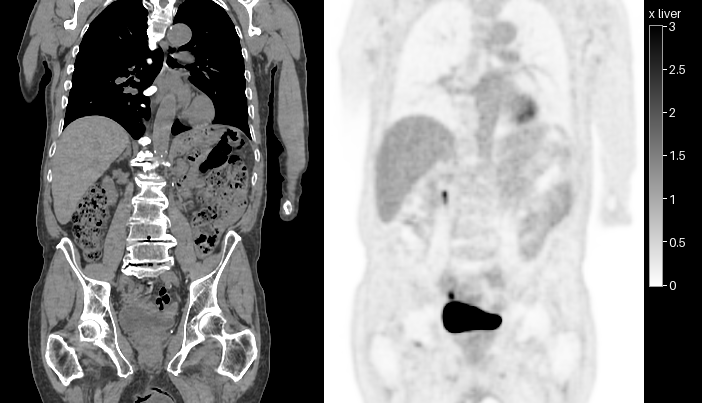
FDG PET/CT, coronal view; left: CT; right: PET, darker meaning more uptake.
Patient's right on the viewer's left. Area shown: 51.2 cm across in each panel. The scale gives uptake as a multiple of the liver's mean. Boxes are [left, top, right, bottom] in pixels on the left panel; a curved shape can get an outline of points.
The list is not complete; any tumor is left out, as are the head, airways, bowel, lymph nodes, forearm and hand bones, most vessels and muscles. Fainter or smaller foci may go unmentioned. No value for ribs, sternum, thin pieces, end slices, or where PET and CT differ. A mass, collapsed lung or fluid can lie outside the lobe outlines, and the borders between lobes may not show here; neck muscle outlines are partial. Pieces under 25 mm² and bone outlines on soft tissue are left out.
The plane lies in the middle of the trunk.
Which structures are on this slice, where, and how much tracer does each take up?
[{"structure": "right adrenal gland", "location": "[119, 144, 130, 160]"}, {"structure": "urinary bladder", "location": "[119, 306, 174, 333]", "uptake": "peak over 3 x liver, where the scale ends"}, {"structure": "right kidney", "location": "[102, 177, 111, 188]"}, {"structure": "liver", "location": "[52, 117, 128, 225]", "uptake": "mean uptake on this slice 1.0 times the whole liver's mean"}, {"structure": "left lower lobe", "location": "outline 226,114 232,114 246,123 249,140 245,133 235,126 213,124 216,119 and [171, 122, 188, 135]"}, {"structure": "right lower lobe", "location": "[63, 45, 162, 140]", "uptake": "mean uptake 0.2 times the liver's"}, {"structure": "left upper lobe", "location": "[174, 0, 246, 121]", "uptake": "mean uptake 0.2 times the liver's"}, {"structure": "right upper lobe", "location": "[74, 0, 147, 66]", "uptake": "mean uptake 0.1 times the liver's"}, {"structure": "pancreas", "location": "[178, 161, 186, 172]"}, {"structure": "stomach", "location": "[175, 129, 219, 154]", "uptake": "mean uptake 0.8 times the liver's"}, {"structure": "myocardium", "location": "[182, 95, 215, 125]", "uptake": "mean uptake 1.4 times the liver's"}, {"structure": "left atrium", "location": "[179, 89, 188, 103] and [166, 82, 175, 87]"}, {"structure": "left ventricle", "location": "[193, 106, 200, 112]"}, {"structure": "aorta", "location": "[152, 95, 175, 159] and [168, 26, 190, 47]", "uptake": "mean uptake 0.9 times the liver's"}, {"structure": "left iliac vein", "location": "[162, 271, 178, 283]"}, {"structure": "right iliac vein", "location": "[121, 280, 123, 286]"}, {"structure": "pulmonary artery", "location": "[179, 51, 191, 61]", "uptake": "mean uptake 1.0 times the liver's"}, {"structure": "left gluteus maximus", "location": "[222, 384, 234, 402]", "uptake": "mean uptake 0.3 times the liver's"}, {"structure": "right gluteus maximus", "location": "[69, 388, 81, 402]", "uptake": "mean uptake 0.2 times the liver's"}, {"structure": "left gluteus medius", "location": "[227, 243, 252, 323]", "uptake": "mean uptake 0.2 times the liver's"}, {"structure": "right gluteus medius", "location": "[44, 251, 72, 333]", "uptake": "mean uptake 0.3 times the liver's"}, {"structure": "left gluteus minimus", "location": "[216, 268, 238, 326]", "uptake": "mean uptake 0.3 times the liver's"}, {"structure": "right gluteus minimus", "location": "outline 72,271 79,278 84,290 82,313 72,329 56,333 68,323 74,311 75,292 71,279", "uptake": "mean uptake 0.3 times the liver's"}, {"structure": "left iliopsoas", "location": "outline 172,204 175,205 186,221 197,262 215,254 222,245 223,251 219,263 204,276 191,276 186,268 181,266 177,258 175,251 177,237 172,232 169,216 169,208", "uptake": "mean uptake 0.2 times the liver's"}, {"structure": "right iliopsoas", "location": "outline 125,196 128,210 126,215 126,238 124,239 123,253 120,256 120,260 109,279 96,279 88,276 83,272 82,268 88,264 99,264 103,260 105,237 109,232 111,221", "uptake": "mean uptake 0.2 times the liver's"}, {"structure": "left ilium, acetabulum and ischium", "location": "outline 229,230 233,230 238,234 239,239 215,283 215,299 220,313 202,322 201,326 205,334 204,339 191,347 185,360 181,362 180,371 177,374 173,374 168,370 168,366 171,359 181,349 183,330 185,329 190,302 190,284 192,281 206,276 218,266 223,257 225,239", "uptake": "mean uptake 0.3 times the liver's"}, {"structure": "right ilium, acetabulum and ischium", "location": "outline 62,237 68,237 70,240 73,246 75,263 86,276 94,280 108,281 109,283 108,304 115,327 117,345 120,354 132,369 131,373 126,377 119,376 116,365 110,356 92,340 94,328 91,324 85,323 82,316 85,305 83,284 74,272 62,248 56,247 61,242", "uptake": "mean uptake 0.3 times the liver's"}, {"structure": "sacrum", "location": "[129, 265, 168, 277]", "uptake": "mean uptake 0.4 times the liver's"}, {"structure": "left femur", "location": "[199, 312, 257, 381]", "uptake": "mean uptake 0.1 times the liver's"}, {"structure": "right femur", "location": "[45, 334, 82, 386] and [79, 319, 99, 342]", "uptake": "mean uptake 0.1 times the liver's"}, {"structure": "left humerus", "location": "[284, 201, 291, 213]"}, {"structure": "left scapula", "location": "outline 238,0 258,0 251,7 251,24 259,29 258,34 250,36 249,13 246,7", "uptake": "mean uptake 0.3 times the liver's"}, {"structure": "right scapula", "location": "outline 74,0 85,0 82,0 79,3 76,13 76,24 72,30 71,28 66,28 64,23 68,19 72,19 74,17", "uptake": "mean uptake 0.3 times the liver's"}, {"structure": "vertebrae (parts of 8 levels)", "location": "[151, 0, 173, 21] and [151, 19, 168, 34] and [149, 32, 161, 47] and [145, 163, 156, 170] and [148, 173, 155, 178] and [138, 183, 160, 200] and [133, 201, 163, 222] and [130, 221, 164, 239] and [128, 242, 168, 263]", "uptake": "mean uptake 0.5 times the liver's"}, {"structure": "right ribs", "location": "[104, 0, 112, 5] and [144, 1, 150, 8] and [80, 25, 88, 36] and [73, 45, 79, 55] and [67, 64, 73, 72] and [64, 81, 71, 88] and [62, 95, 67, 106] and [59, 119, 62, 134] and [50, 142, 55, 156] and [47, 170, 51, 179]"}, {"structure": "left ribs", "location": "[212, 0, 227, 9] and [174, 9, 175, 14] and [235, 26, 240, 37] and [241, 48, 246, 58] and [245, 70, 249, 81] and [246, 88, 251, 99] and [248, 106, 253, 118] and [249, 126, 254, 140] and [255, 149, 258, 159] and [252, 173, 256, 184]"}]
Increased uptake in or close to the urinary bladder lies at [118, 292, 177, 332]; peak over 3 x liver, where the scale ends. The bladder's uptake reaches beyond its CT outline.